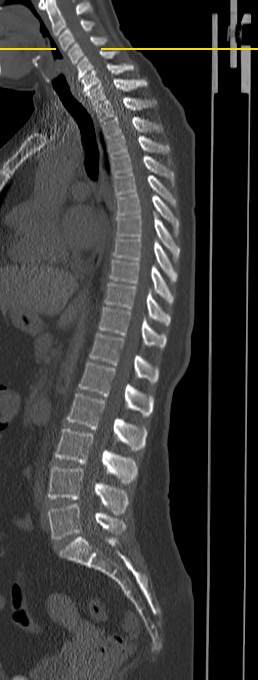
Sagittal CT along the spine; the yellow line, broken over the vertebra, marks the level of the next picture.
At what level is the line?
The line runs through the body of C4.
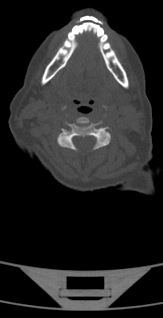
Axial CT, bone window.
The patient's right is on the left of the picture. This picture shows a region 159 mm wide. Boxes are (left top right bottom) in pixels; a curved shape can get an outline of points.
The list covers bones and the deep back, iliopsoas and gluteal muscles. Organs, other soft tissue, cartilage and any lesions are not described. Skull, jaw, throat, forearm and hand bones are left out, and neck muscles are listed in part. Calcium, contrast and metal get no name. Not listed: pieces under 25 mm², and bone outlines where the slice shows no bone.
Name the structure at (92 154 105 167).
Left paraspinal muscles (part).
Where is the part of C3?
At (77 117 88 122).
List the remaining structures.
C4: (58 122 109 148)